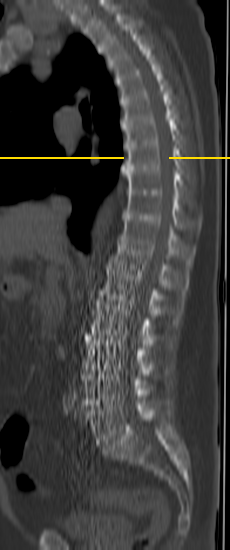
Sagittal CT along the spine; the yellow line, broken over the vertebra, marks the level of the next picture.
The line crosses the T8 vertebral body.
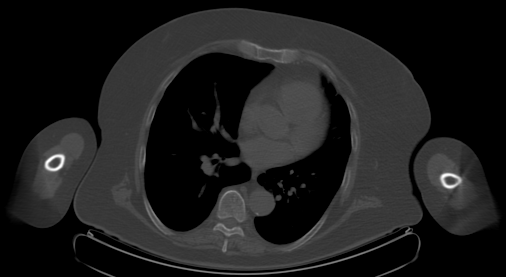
Axial CT, bone window.
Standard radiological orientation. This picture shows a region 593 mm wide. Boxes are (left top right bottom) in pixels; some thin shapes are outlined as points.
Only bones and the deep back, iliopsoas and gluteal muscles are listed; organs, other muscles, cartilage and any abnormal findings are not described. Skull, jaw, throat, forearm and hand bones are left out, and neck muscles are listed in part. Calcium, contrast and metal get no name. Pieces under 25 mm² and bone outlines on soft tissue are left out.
Labeled structures:
- Part of T7: (222 240 226 251)
- T8 vertebra: (217 191 244 221) and (213 223 243 235)
- Left 5th rib: (347 102 355 118)
- Left 6th rib: (351 133 356 150)
- Left 7th rib: (341 169 349 191)
- Left 8th rib: outline 324,216 323,223 306,241 290,250 281,250 302,238
- Right 5th rib: (162 72 175 88)
- Right 6th rib: (146 106 154 124)
- Right 7th rib: (139 147 144 169)
- Right 8th rib: (144 200 172 234)
- Sternum: (255 45 286 62)
- Left humerus: (439 172 461 188)
- Right humerus: (44 153 65 172)
- Left deep back muscles: (230 237 260 253)
- Right deep back muscles: (195 233 222 246)